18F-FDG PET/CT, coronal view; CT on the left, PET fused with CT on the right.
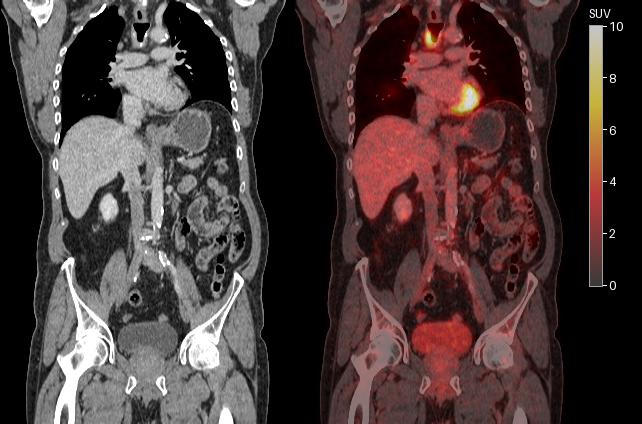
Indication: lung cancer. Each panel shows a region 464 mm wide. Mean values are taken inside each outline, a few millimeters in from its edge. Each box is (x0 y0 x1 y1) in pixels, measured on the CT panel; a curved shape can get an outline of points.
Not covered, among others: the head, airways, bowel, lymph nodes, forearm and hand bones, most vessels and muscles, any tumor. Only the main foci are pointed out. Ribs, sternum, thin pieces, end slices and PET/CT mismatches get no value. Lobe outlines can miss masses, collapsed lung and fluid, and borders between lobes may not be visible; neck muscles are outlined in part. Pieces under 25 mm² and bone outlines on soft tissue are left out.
The plane lies in the middle of the trunk.
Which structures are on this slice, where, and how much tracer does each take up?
Outlined structures:
Left adrenal: (169 159 172 175)
Bladder: (118 321 176 354); SUV up to 4.5 here
Right kidney: (100 193 117 220); mean SUV 2.9
Liver: (58 116 120 219) and (132 139 146 166); mean SUV 2.9
Lower lobe of the left lung: (185 84 230 112); mean SUV 0.6
Lower lobe of the right lung: (60 84 119 138); mean SUV 0.8
Middle lobe of the right lung: (63 69 111 87); mean SUV 0.7
Upper lobe of the left lung: (164 2 227 93); mean SUV 0.6
Upper lobe of the right lung: (63 8 123 76); mean SUV 0.7
Pancreas: (181 158 203 170); mean SUV 1.4
Stomach with its contents: (159 109 210 153); mean SUV 1.1
Heart muscle: (161 81 184 112); above the display maximum of SUV 10
Left atrium: (126 68 168 104); mean SUV 2.7
Right atrium: (123 94 140 112); mean SUV 2.3
Left ventricle: (164 88 171 102)
Aorta: (150 165 163 228) and (150 30 165 40); mean SUV 2.2
Left iliac artery: outline 159,250 164,251 169,262 175,268 175,279 177,280 179,297 173,286 173,276 168,266 162,264 159,260; mean SUV 1.8
Left iliac vein: (147 248 161 271) and (179 304 188 322); mean SUV 1.9
Right iliac vein: outline 140,250 142,251 142,258 128,285 124,299 117,307 115,302 126,279 131,259 135,251; mean SUV 1.9
IVC: (117 101 146 245); mean SUV 2.3
Portal or splenic vein: (176 158 183 162)
Pulmonary artery: (118 53 146 67) and (151 47 168 59); mean SUV 2.3
Left gluteus medius: (236 289 251 344); mean SUV 0.7
Right gluteus medius: (43 272 64 350); mean SUV 0.7
Left gluteus minimus: (223 306 238 348); mean SUV 0.8
Right gluteus minimus: (61 291 76 340); mean SUV 0.9
Left iliopsoas muscle: outline 179,263 185,266 193,280 200,306 211,300 221,298 231,281 231,292 226,303 195,327 190,325 187,310 180,297 178,278 176,277 and (209 373 222 389); mean SUV 0.8
Right iliopsoas muscle: (75 253 125 320); mean SUV 0.8
Left iliac bone and acetabulum: outline 235,272 240,276 242,284 222,321 217,342 206,342 205,340 198,342 189,352 188,350 185,351 185,363 181,363 179,351 182,341 189,332 205,323 227,303 231,294; mean SUV 1.4
Left pubis: (156 375 165 395); mean SUV 1.4
Right iliac bone and acetabulum: outline 68,257 73,259 71,279 76,294 107,326 111,334 114,351 113,361 110,361 109,353 97,340 79,340 76,337 77,311 68,286 65,268 63,267 62,269 61,267; mean SUV 1.3
Right pubis: (126 375 135 393)
Left femur: (189 341 218 367) and (219 407 232 423); mean SUV 0.7
Right femur: (54 336 106 423); mean SUV 0.8
Left humerus: (235 0 254 5)
Right humerus: (23 0 48 14); mean SUV 0.4
Right scapula: (32 0 52 27); mean SUV 0.5
Vertebra: (139 0 146 3)
Right ribs: (90 6 104 18) and (73 28 81 33) and (60 49 66 55) and (56 64 60 74) and (53 81 57 89) and (53 98 58 106) and (56 113 60 125) and (54 133 58 143) and (53 159 57 170) and (54 188 58 198)
Left ribs: (186 4 198 12) and (204 21 212 25) and (220 38 226 46) and (225 53 231 61) and (228 68 233 76) and (230 81 235 91) and (231 99 236 112) and (233 120 238 130) and (237 148 241 158) and (239 182 243 190)
On PET there is increased uptake at (153 323 157 325), in or next to the bladder (SUV up to 4.6 here).
There is a focus of increased uptake in the chest, near the midline (SUV up to 9.3 here), at (129 28 146 50).